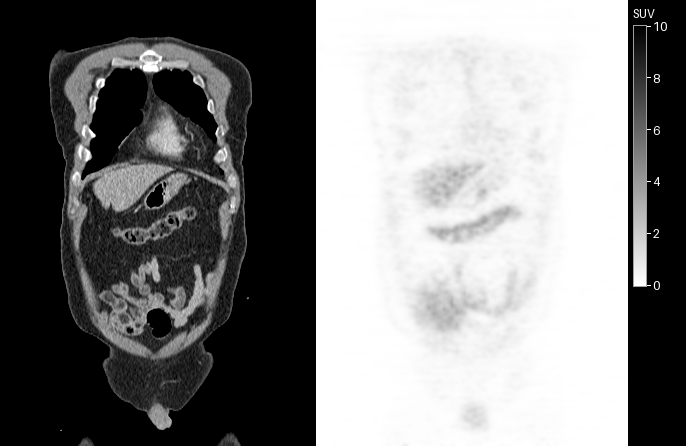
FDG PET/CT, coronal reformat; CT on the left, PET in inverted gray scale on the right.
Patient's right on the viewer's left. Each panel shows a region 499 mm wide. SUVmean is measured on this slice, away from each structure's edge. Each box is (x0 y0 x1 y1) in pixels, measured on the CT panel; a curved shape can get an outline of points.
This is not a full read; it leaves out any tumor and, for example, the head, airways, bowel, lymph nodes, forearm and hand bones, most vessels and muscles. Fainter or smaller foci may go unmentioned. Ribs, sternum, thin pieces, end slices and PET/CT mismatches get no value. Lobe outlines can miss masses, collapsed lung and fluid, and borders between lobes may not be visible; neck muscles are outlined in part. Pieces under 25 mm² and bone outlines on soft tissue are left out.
The plane lies in the front part of the trunk.
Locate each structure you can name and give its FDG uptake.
Liver, (93 163 172 211), SUVmean 2.1. The right middle lobe is at (83 111 140 173), SUVmean 0.3. Left upper lobe (153 71 215 140): SUVmean 0.3. Right upper lobe, (96 69 145 111), SUVmean 0.3. Stomach (143 172 187 209): SUVmean 1.2. Right ventricle, (148 109 190 156), SUVmean 0.7. The sternum is at (140 51 160 72). The right ribs are at (96 79 104 87) and (90 97 95 110) and (82 127 92 136) and (79 146 89 160). Left ribs at (196 77 203 85) and (208 101 213 110) and (216 127 223 136) and (222 148 226 158).